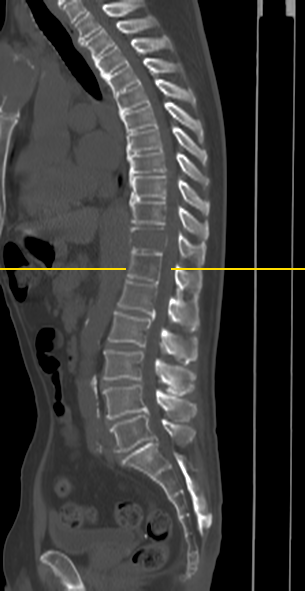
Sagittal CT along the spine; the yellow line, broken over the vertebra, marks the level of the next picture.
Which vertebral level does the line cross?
The slice is at T12.
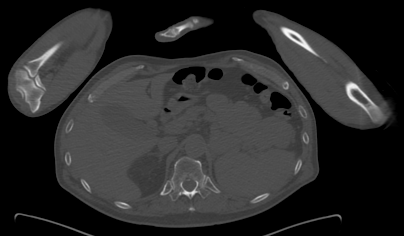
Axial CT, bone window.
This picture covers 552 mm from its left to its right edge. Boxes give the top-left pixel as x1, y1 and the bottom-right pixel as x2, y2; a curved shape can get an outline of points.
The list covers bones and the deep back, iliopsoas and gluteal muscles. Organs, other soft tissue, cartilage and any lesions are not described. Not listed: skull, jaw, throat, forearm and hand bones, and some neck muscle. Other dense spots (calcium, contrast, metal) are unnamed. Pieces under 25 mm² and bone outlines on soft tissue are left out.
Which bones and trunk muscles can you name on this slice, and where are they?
Anatomy:
T12 vertebra: x1=170 y1=157 x2=209 y2=201
Left 8th rib: x1=299 y1=106 x2=306 y2=117
Left 9th rib: x1=303 y1=132 x2=308 y2=142
Left 10th rib: x1=295 y1=160 x2=300 y2=173
Left 11th rib: x1=251 y1=193 x2=268 y2=202
Left 12th rib: x1=206 y1=179 x2=219 y2=192
Right 7th rib: x1=89 y1=97 x2=92 y2=101
Right 8th rib: x1=66 y1=119 x2=72 y2=131
Right 9th rib: x1=64 y1=152 x2=70 y2=164
Right 10th rib: x1=81 y1=180 x2=90 y2=192
Right 11th rib: x1=115 y1=202 x2=130 y2=208
Right 12th rib: x1=160 y1=182 x2=172 y2=195
Right humerus: x1=15 y1=69 x2=43 y2=112
Left deep back muscles: x1=195 y1=195 x2=236 y2=212
Right deep back muscles: x1=142 y1=197 x2=186 y2=214